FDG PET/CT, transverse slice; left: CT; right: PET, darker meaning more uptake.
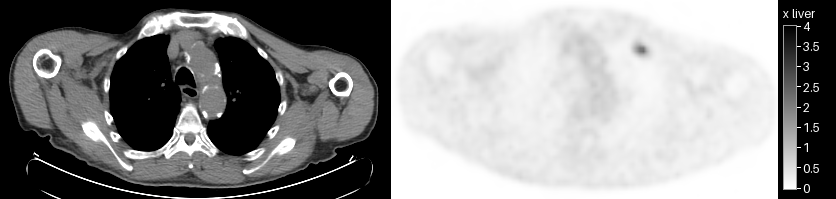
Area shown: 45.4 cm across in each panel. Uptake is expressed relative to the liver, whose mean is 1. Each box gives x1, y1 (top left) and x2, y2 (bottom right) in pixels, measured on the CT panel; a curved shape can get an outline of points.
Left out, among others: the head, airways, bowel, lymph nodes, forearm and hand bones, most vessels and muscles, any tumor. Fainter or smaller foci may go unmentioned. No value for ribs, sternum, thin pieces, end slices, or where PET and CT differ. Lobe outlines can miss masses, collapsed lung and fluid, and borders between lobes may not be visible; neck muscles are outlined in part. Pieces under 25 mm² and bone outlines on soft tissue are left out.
Chest.
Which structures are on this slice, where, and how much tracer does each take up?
[{"structure": "lower lobe of the left lung", "location": "x1=208 y1=117 x2=269 y2=153", "uptake": "about 0.2 x liver"}, {"structure": "lower lobe of the right lung", "location": "outline 175,115 173,128 164,144 155,150 136,148"}, {"structure": "upper lobe of the left lung", "location": "x1=215 y1=38 x2=279 y2=127", "uptake": "about 0.2 x liver away from the focus"}, {"structure": "upper lobe of the right lung", "location": "x1=110 y1=35 x2=180 y2=148", "uptake": "about 0.2 x liver"}, {"structure": "aorta", "location": "x1=188 y1=43 x2=225 y2=118", "uptake": "about 0.7 x liver"}, {"structure": "left paraspinal muscles", "location": "x1=193 y1=152 x2=215 y2=171", "uptake": "about 0.4 x liver"}, {"structure": "right paraspinal muscles", "location": "x1=164 y1=152 x2=187 y2=170", "uptake": "about 0.4 x liver"}, {"structure": "left humerus", "location": "x1=329 y1=72 x2=352 y2=95", "uptake": "about 0.1 x liver"}, {"structure": "right humerus", "location": "x1=33 y1=49 x2=60 y2=77", "uptake": "about 0.2 x liver"}, {"structure": "left scapula", "location": "outline 286,137 294,140 291,148 269,158 247,176 244,170 263,161"}, {"structure": "right scapula", "location": "outline 90,120 96,124 117,155 131,166 130,169 124,167 106,145 99,140 94,140 85,132 83,124"}, {"structure": "sternum", "location": "x1=170 y1=12 x2=219 y2=27"}, {"structure": "vertebrae (parts of two levels)", "location": "x1=177 y1=106 x2=201 y2=132 and x1=165 y1=136 x2=213 y2=157", "uptake": "about 0.6 x liver"}, {"structure": "right ribs", "location": "x1=138 y1=25 x2=156 y2=38 and x1=116 y1=48 x2=125 y2=58 and x1=104 y1=79 x2=108 y2=92 and x1=105 y1=112 x2=112 y2=124 and outline 175,129 178,131 178,137 164,152 161,150 159,154 148,157 129,157 124,154 124,151 133,150 139,152 161,150 172,137 and x1=111 y1=132 x2=120 y2=141"}, {"structure": "left ribs", "location": "x1=258 y1=48 x2=267 y2=58 and x1=276 y1=73 x2=282 y2=84 and x1=278 y1=102 x2=285 y2=114 and x1=267 y1=127 x2=277 y2=138 and x1=201 y1=129 x2=214 y2=149 and x1=246 y1=149 x2=264 y2=160"}]
There is a focus of increased uptake at the edge of the upper lobe of the left lung (up to 2.3 x liver), at x1=245 y1=45 x2=255 y2=53.